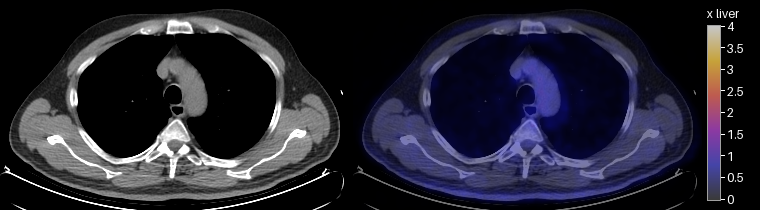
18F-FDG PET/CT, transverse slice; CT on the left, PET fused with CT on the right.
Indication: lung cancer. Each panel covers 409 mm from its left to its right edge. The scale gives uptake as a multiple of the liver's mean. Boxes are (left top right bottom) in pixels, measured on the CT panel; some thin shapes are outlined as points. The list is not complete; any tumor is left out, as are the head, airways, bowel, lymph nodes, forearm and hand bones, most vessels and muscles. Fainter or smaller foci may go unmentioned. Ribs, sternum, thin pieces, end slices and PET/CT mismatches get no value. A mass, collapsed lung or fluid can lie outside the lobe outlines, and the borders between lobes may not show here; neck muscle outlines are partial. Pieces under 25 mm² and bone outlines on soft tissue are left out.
Thoracic level.
Left lower lobe, (228 125 263 156), mean uptake 0.2 times the liver's. Left upper lobe (175 34 274 157): mean uptake 0.2 times the liver's. Right upper lobe, (78 36 172 156), mean uptake 0.2 times the liver's. The aorta is at (175 61 206 114). Left deep back muscles, (177 159 203 177), mean uptake 0.4 times the liver's. Right deep back muscles (142 157 168 176): mean uptake 0.4 times the liver's. The left scapula is at outline 296,129 302,130 305,133 301,137 292,137 287,141 284,148 278,154 255,165 250,170 249,177 231,175 228,173 228,170 246,170 261,160 272,156 283,147 289,135. Right scapula: outline 53,135 60,136 74,154 81,159 107,170 120,173 108,177 102,168 78,159 62,143 50,143 48,138. Sternum: (167 20 192 33). Vertebrae (parts of two levels) (162 120 189 141) and (146 141 171 161) and (179 145 188 153) and (167 153 178 177) and (188 155 200 164): mean uptake 0.7 times the liver's. Right ribs at (78 57 93 73) and (70 90 76 106) and outline 80,131 110,157 118,159 140,154 151,147 159,137 160,139 145,158 114,163 94,151. Left ribs: (261 55 278 75) and (269 103 280 131) and outline 192,145 208,157 237,161 237,163 232,166 206,163.